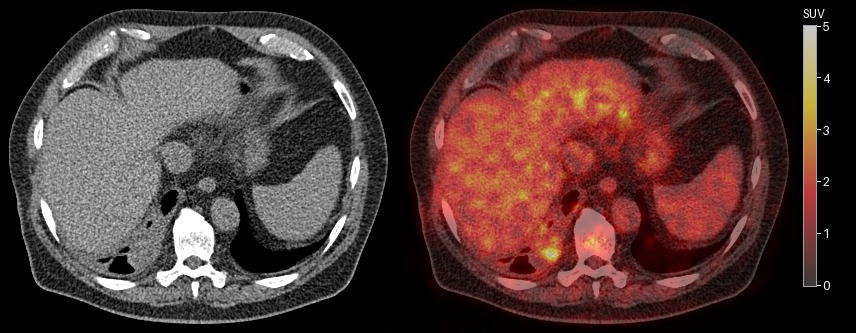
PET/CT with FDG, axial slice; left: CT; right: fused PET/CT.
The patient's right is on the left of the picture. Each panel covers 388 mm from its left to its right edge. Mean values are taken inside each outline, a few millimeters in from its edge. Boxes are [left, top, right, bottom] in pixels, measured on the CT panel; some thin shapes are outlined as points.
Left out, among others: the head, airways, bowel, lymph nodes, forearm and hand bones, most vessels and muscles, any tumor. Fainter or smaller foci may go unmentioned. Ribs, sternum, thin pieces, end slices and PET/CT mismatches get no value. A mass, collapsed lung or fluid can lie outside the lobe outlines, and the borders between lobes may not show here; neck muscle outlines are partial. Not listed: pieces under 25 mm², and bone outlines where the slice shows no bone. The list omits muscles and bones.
Level of the lung bases and upper abdomen.
Liver, [42, 57, 238, 256], SUVmean 2.0. Left lower lobe outline 237,195 242,201 250,239 260,249 276,254 322,242 321,245 281,270 248,270 231,253 231,243 240,227: SUVmean 0.6. Right lower lobe at [107, 255, 133, 273] and [162, 192, 175, 213]. Spleen, [252, 145, 342, 241], SUVmean 1.5. Stomach: [237, 75, 270, 174]. The aorta is at [211, 197, 239, 230], SUVmean 1.4. Inferior vena cava [160, 141, 191, 173]: SUVmean 1.6.